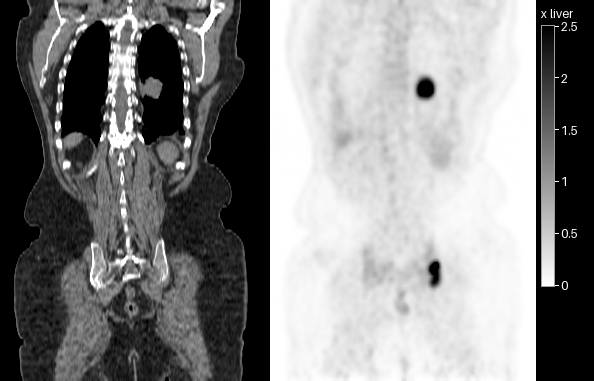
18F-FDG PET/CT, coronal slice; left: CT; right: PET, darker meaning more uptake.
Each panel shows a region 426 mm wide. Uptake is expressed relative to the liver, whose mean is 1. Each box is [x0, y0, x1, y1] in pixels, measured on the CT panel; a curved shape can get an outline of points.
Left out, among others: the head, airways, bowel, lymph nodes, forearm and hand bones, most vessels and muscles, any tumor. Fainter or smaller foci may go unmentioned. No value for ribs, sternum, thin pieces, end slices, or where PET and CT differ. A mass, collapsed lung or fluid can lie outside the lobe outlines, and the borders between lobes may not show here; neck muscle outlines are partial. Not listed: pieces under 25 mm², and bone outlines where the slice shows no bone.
The plane lies in the back part of the trunk.
Structures:
- Liver: [64, 131, 81, 149]
- Left lower lobe: [138, 59, 183, 143]; mean uptake 0.4 times the liver's
- Right lower lobe: [61, 56, 107, 143]; mean uptake 0.3 times the liver's
- Left upper lobe: [138, 25, 181, 77]; mean uptake 0.2 times the liver's
- Right upper lobe: [71, 22, 109, 61]; mean uptake 0.3 times the liver's
- Spleen: [157, 141, 178, 165]
- Left deep back muscles: [125, 147, 160, 255] and [134, 0, 148, 18]; mean uptake 0.3 times the liver's
- Right deep back muscles: [81, 156, 124, 255] and [108, 0, 125, 18]; mean uptake 0.3 times the liver's
- Left gluteus maximus: [156, 250, 206, 374]; mean uptake 0.3 times the liver's
- Right gluteus maximus: [56, 262, 107, 380]; mean uptake 0.3 times the liver's
- Right gluteus medius: [83, 247, 90, 261]
- Left ilium: [153, 240, 168, 280]; mean uptake 0.7 times the liver's outside the focus
- Right ilium: [90, 244, 105, 286]; mean uptake 0.7 times the liver's
- Sacrum: outline 128,250 131,250 132,255 136,256 137,259 146,259 154,272 161,272 161,280 153,280 149,272 144,271 137,261 134,261 133,258 126,258 124,264 113,275 109,283 106,283 105,286 100,286 101,275 105,275 109,271 108,262 124,259 and [123, 269, 139, 280]; mean uptake 0.6 times the liver's
- Left clavicle: [200, 0, 204, 5]
- Left scapula: outline 212,0 214,3 223,3 223,8 217,12 212,24 203,34 203,77 199,83 196,83 196,78 199,78 202,74 202,41 197,31 190,30 187,25 192,25 193,28 201,28 206,19 209,18; mean uptake 0.3 times the liver's
- Right scapula: outline 55,3 57,3 61,19 83,19 83,21 65,21 64,24 61,25 57,36 55,36 54,40 52,41 52,46 50,47 47,56 47,68 43,72 44,83 41,86 40,81 43,69 46,65 48,47 50,46 50,41 52,40 53,34 56,33 58,25 60,24 55,8
- Vertebrae (parts of 17 levels): [128, 6, 131, 11] and [122, 16, 135, 21] and [111, 19, 123, 27] and [132, 19, 144, 27] and [116, 28, 119, 46] and [130, 31, 134, 43] and [113, 47, 131, 58] and [111, 59, 130, 71] and [111, 72, 119, 83] and [122, 72, 130, 83] and [111, 84, 116, 96] and [125, 84, 129, 93] and [111, 97, 115, 105] and [128, 97, 131, 105] and [110, 109, 115, 130] and [125, 109, 132, 130] and [108, 128, 135, 149] and [109, 147, 113, 155] and [130, 150, 134, 155] and [118, 153, 124, 165] and [120, 172, 123, 183] and [120, 190, 125, 202] and [121, 206, 125, 218] and [125, 225, 127, 230] and [126, 237, 129, 246]
- Right ribs: [103, 19, 110, 24] and [76, 25, 85, 33] and [110, 31, 114, 36] and [70, 41, 75, 49] and [111, 44, 113, 49] and [109, 53, 111, 61] and [64, 56, 69, 61] and [59, 69, 65, 77] and [109, 69, 110, 74] and [108, 81, 110, 90] and [58, 84, 63, 93] and [106, 94, 110, 102] and [56, 103, 61, 111] and [104, 112, 108, 118] and [55, 122, 59, 130] and [100, 131, 105, 140] and [56, 141, 61, 149] and [63, 159, 69, 168] and [87, 166, 95, 174]
- Left ribs: [146, 22, 154, 27] and [170, 28, 177, 33] and [136, 34, 140, 40] and [179, 41, 184, 49] and [133, 44, 136, 52] and [181, 53, 186, 61] and [131, 56, 135, 65] and [183, 69, 188, 74] and [131, 69, 134, 77] and [184, 81, 189, 90] and [131, 81, 135, 90] and [132, 94, 137, 102] and [184, 97, 187, 105] and [134, 116, 140, 121] and [185, 119, 190, 127] and [138, 134, 143, 140] and [185, 137, 190, 149] and [177, 162, 184, 168]
A focus of increased uptake lies at the edge of the left ilium, at [159, 262, 168, 283]; peak above 2.5 times the liver's mean, the top of the scale. There is a focus of increased uptake in the left lung field, in or next to the left lower lobe (peak above 2.5 times the liver's mean, the top of the scale), at [146, 78, 164, 99].